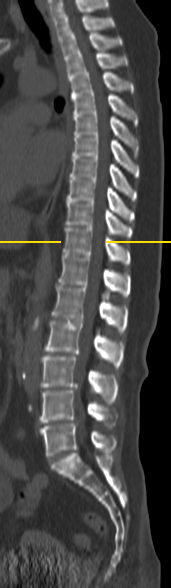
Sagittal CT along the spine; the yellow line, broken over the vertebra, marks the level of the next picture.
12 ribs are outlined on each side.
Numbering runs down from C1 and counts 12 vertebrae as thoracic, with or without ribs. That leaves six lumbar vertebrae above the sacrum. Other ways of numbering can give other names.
The slice is at T12.
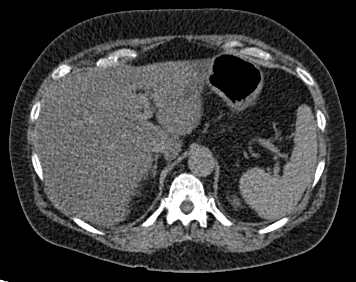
Transverse CT slice, soft-tissue window.
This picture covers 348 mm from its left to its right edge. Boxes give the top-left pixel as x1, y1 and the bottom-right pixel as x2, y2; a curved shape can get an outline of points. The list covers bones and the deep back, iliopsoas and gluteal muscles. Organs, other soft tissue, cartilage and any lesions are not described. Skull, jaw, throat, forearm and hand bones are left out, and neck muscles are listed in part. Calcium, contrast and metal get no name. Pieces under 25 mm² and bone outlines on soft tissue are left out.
Anatomy:
T12 vertebra: x1=167 y1=173 x2=206 y2=226
Left 8th rib: x1=296 y1=69 x2=312 y2=83
Left 9th rib: x1=318 y1=110 x2=325 y2=128
Left 10th rib: x1=313 y1=161 x2=323 y2=185
Left 11th rib: x1=259 y1=218 x2=286 y2=233
Left 12th rib: x1=207 y1=199 x2=231 y2=225
Right 8th rib: x1=53 y1=66 x2=69 y2=76
Right 9th rib: x1=32 y1=101 x2=40 y2=119
Right 10th rib: x1=32 y1=154 x2=41 y2=178
Right 11th rib: x1=73 y1=218 x2=100 y2=233
Right 12th rib: x1=142 y1=202 x2=164 y2=225
Left deep back muscles: x1=190 y1=223 x2=252 y2=249
Right deep back muscles: x1=121 y1=223 x2=181 y2=248